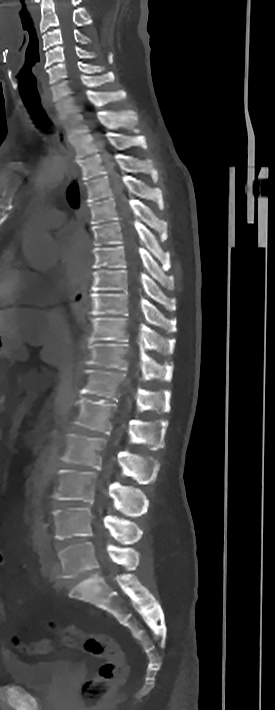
CT, side view through the middle of the spine, bone window.
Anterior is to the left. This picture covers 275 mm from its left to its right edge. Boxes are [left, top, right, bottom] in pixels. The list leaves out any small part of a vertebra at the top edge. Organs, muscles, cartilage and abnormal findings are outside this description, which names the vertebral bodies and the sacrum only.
Vertebral levels from the top down:
- C2: [39, 0, 58, 29] (only partly shown)
- C3: [43, 28, 60, 45]
- C4: [47, 46, 62, 59]
- C5: [49, 63, 65, 79]
- C6: [53, 82, 70, 94]
- C7: [58, 98, 77, 114]
- T1: [64, 112, 85, 134]
- T2: [74, 134, 96, 154]
- T3: [82, 156, 101, 177]
- T4: [88, 176, 110, 197]
- T5: [92, 198, 116, 220]
- T6: [95, 221, 122, 243]
- T7: [95, 245, 124, 265]
- T8: [95, 268, 127, 289]
- T9: [95, 292, 127, 312]
- T10: [94, 316, 129, 339]
- T11: [92, 342, 127, 367]
- T12: [88, 370, 122, 397]
- L1: [78, 398, 115, 429]
- L2: [66, 434, 104, 465]
- L3: [57, 468, 94, 501]
- L4: [55, 506, 91, 537]
- L5: [60, 542, 97, 575]
- Sacrum and coccyx: [69, 572, 166, 697]